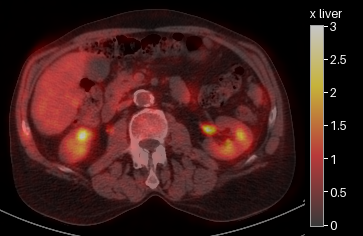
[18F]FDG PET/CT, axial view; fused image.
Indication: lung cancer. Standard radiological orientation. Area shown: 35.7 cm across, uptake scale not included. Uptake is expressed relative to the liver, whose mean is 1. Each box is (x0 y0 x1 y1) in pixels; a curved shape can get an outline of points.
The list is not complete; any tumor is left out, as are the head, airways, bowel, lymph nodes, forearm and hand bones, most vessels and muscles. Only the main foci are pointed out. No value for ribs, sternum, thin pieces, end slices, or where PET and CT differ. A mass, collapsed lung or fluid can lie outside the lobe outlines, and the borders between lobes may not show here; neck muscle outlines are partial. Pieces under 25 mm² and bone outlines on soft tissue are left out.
Abdomen.
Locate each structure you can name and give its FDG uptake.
[{"structure": "gallbladder", "location": "(84 53 108 79)", "uptake": "mean uptake 0.3 times the liver's"}, {"structure": "left kidney", "location": "(202 116 252 159)"}, {"structure": "right kidney", "location": "(59 128 91 163)", "uptake": "mean uptake 1.6 times the liver's"}, {"structure": "liver", "location": "(31 52 86 134)", "uptake": "here 1.0 times the whole liver's mean"}, {"structure": "pancreas", "location": "(106 71 136 100)", "uptake": "mean uptake 0.7 times the liver's"}, {"structure": "stomach", "location": "(188 50 205 59)"}, {"structure": "aorta", "location": "(133 89 153 106)", "uptake": "mean uptake 0.6 times the liver's"}, {"structure": "inferior vena cava", "location": "(118 101 128 109)"}, {"structure": "left deep back muscles", "location": "(159 158 212 197)", "uptake": "mean uptake 0.3 times the liver's"}, {"structure": "right deep back muscles", "location": "(94 163 144 199)", "uptake": "mean uptake 0.4 times the liver's"}, {"structure": "left psoas", "location": "(170 119 189 148)", "uptake": "mean uptake 0.5 times the liver's"}, {"structure": "right psoas", "location": "(108 121 126 153)", "uptake": "mean uptake 0.6 times the liver's"}, {"structure": "vertebrae (parts of two levels)", "location": "(124 110 166 168) and (157 145 166 164) and (140 152 147 164) and (152 152 161 166) and (146 168 158 187)", "uptake": "mean uptake 0.9 times the liver's"}, {"structure": "right rib", "location": "(58 166 71 171)"}, {"structure": "left rib", "location": "(247 156 255 162)"}]
Increased uptake in or close to the left kidney lies at (204 126 213 132); peak above 3 times the liver's mean, the top of the scale. Increased uptake in or close to the right kidney lies at (78 131 86 140); peak above 3 times the liver's mean, the top of the scale.